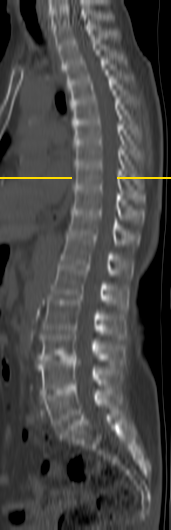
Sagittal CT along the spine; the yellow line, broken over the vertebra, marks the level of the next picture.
The line crosses the T9 vertebral body.
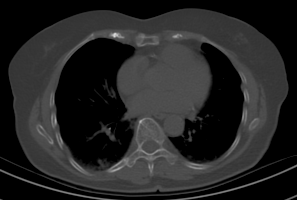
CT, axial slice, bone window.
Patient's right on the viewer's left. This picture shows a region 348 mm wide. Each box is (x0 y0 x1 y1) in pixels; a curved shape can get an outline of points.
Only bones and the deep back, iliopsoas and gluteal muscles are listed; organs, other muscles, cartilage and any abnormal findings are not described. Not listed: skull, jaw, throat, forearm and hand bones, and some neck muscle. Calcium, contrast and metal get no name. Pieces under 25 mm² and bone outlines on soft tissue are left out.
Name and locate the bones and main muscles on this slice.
Part of T8: (148 161 152 173). The T9 vertebra is at (127 117 174 166). Left 4th rib at (204 38 224 52). Left 5th rib: (239 73 245 83). Left 6th rib at (244 91 248 102). Left 7th rib: (242 110 246 124). Left 8th rib at (225 136 239 157). Left 9th rib at (185 162 207 169). The right 4th rib is at (63 41 84 63). Right 5th rib at (50 93 53 107). Right 6th rib at (51 114 56 128). Right 7th rib: (56 133 62 148). Right 8th rib: (70 159 90 175). Right 9th rib at (108 158 127 172). Sternum at (136 35 158 45). Left scapula: (249 119 258 129). Right scapula at (37 125 52 143). Left deep back muscles at (155 161 187 177). Right deep back muscles: (121 161 147 179).